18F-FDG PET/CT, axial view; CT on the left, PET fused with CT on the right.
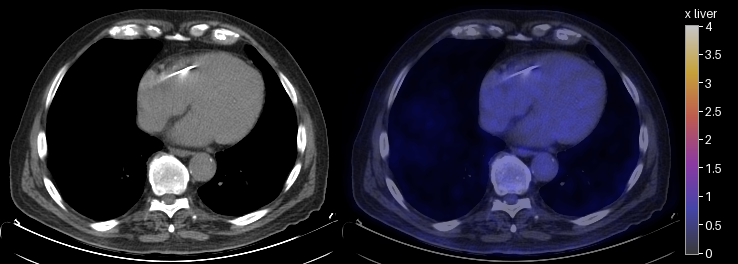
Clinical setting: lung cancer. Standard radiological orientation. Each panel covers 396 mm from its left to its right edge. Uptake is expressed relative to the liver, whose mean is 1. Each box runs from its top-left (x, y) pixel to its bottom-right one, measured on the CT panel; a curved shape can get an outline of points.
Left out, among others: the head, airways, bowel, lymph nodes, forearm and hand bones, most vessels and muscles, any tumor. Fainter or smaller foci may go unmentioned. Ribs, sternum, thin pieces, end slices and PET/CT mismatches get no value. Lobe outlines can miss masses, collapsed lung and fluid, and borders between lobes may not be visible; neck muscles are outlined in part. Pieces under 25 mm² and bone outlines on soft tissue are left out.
The slice passes through the chest.
Left lower lobe (198, 96) to (295, 214): mean uptake 0.2 times the liver's. Right lower lobe, (47, 102) to (161, 219), mean uptake 0.2 times the liver's. Right middle lobe (48, 38) to (160, 121): mean uptake 0.1 times the liver's. Left upper lobe: outline (248, 46) (252, 46) (274, 70) (286, 93) (265, 107) (266, 81) (261, 68) (250, 55). The myocardium is at outline (242, 65) (255, 70) (263, 80) (265, 94) (262, 108) (245, 135) (232, 142) (217, 143) (213, 138) (237, 129) (251, 112) (257, 98) (255, 78) (243, 72) (234, 74) (190, 110) (187, 101) (217, 74), mean uptake 0.6 times the liver's. Left atrium, (170, 114) to (212, 144), mean uptake 0.6 times the liver's. Right atrium, (136, 69) to (184, 131), mean uptake 0.6 times the liver's. Left ventricle (191, 73) to (256, 137): mean uptake 0.7 times the liver's. The right ventricle is at (165, 52) to (241, 101), mean uptake 0.6 times the liver's. Aorta, (189, 152) to (216, 181), mean uptake 0.7 times the liver's. Inferior vena cava: (138, 119) to (152, 132). Left deep back muscles, (175, 212) to (211, 231), mean uptake 0.2 times the liver's. Right deep back muscles (130, 213) to (166, 234): mean uptake 0.3 times the liver's. Vertebrae (parts of two levels), (149, 157) to (187, 195) and (150, 200) to (188, 216) and (169, 225) to (173, 231), mean uptake 0.6 times the liver's. Right ribs at (46, 69) to (63, 107) and (38, 133) to (46, 158) and (44, 179) to (64, 209) and (92, 220) to (119, 230). Left ribs at (281, 75) to (296, 104) and (297, 126) to (305, 151) and (285, 165) to (299, 190) and (230, 211) to (265, 225).